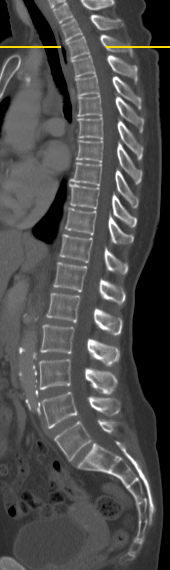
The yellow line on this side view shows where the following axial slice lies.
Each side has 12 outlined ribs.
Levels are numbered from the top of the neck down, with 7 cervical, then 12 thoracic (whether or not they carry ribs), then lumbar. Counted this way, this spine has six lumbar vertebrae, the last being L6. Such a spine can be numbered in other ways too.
The slice is at T3.
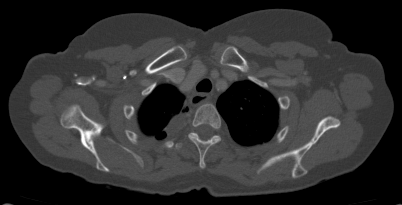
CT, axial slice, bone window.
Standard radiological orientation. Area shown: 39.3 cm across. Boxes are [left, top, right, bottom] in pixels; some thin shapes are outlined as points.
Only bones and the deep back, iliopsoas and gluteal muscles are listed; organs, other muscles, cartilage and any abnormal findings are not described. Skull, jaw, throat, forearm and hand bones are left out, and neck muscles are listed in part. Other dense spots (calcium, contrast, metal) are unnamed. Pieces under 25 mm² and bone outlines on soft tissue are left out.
Structures:
T3 vertebra: [193, 103, 220, 128] and outline 188,134 197,136 201,140 220,137 204,153 204,167 199,165 198,146 191,141
Left 1st rib: [248, 76, 267, 87]
Left 2nd rib: [278, 96, 289, 108]
Left 3rd rib: [278, 126, 287, 142]
Right 1st rib: [142, 83, 155, 95]
Right 2nd rib: [124, 105, 133, 118]
Right 3rd rib: [125, 129, 135, 142]
Right 4th rib: [164, 140, 173, 147]
Left clavicle: [220, 46, 249, 71]
Right clavicle: [144, 47, 185, 75]
Left scapula: outline 328,115 340,123 327,130 303,156 301,164 306,170 303,174 292,176 293,160 290,157 263,167 270,157 305,143 317,123
Right scapula: outline 72,105 77,105 89,118 104,122 95,148 108,170 96,166 95,157 82,145 76,129 61,124 61,113
Left deep back muscles: [208, 143, 233, 164]
Right deep back muscles: [170, 142, 197, 162]